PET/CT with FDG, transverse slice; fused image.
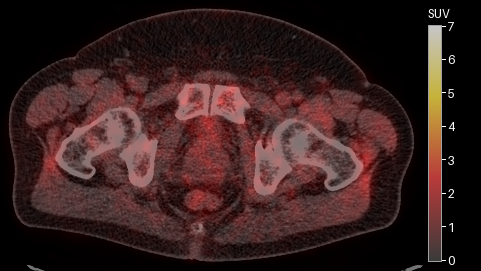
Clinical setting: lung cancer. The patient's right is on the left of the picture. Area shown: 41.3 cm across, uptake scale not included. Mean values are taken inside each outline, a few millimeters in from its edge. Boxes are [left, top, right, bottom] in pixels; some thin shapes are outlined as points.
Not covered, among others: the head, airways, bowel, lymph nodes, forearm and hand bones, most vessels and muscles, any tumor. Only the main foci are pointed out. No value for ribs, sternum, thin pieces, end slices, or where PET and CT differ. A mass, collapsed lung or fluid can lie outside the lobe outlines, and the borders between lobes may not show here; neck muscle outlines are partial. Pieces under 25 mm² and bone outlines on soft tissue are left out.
Pelvic level.
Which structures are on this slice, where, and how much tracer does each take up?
Anatomy and uptake:
Urinary bladder: [208, 123, 218, 131]
Left femoral artery: [292, 89, 302, 101]
Right femoral artery: [126, 74, 134, 82]
Left femoral vein: [275, 91, 291, 105]
Right femoral vein: [133, 77, 148, 91]
Left gluteus maximus: [218, 186, 366, 242]; SUVmean about 0.8
Right gluteus maximus: [40, 174, 177, 239]; SUVmean about 0.6
Left iliopsoas: [300, 97, 334, 133]; SUVmean about 1.4
Right iliopsoas: [93, 80, 123, 104]; SUVmean about 0.8
Left acetabulum and ischium: [253, 140, 291, 195]; SUVmean about 0.9
Left pubic bone: [210, 85, 248, 122]; SUVmean about 1.6
Right ischium: [121, 137, 157, 187]; SUVmean about 1.0
Right pubic bone: [175, 83, 209, 121]; SUVmean about 1.3
Coccyx or lowest sacrum: [193, 222, 202, 233]
Left femur: [271, 118, 362, 190]; SUVmean about 0.6
Right femur: [55, 106, 140, 178]; SUVmean about 0.7